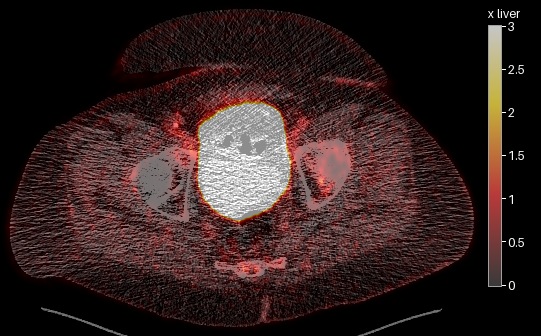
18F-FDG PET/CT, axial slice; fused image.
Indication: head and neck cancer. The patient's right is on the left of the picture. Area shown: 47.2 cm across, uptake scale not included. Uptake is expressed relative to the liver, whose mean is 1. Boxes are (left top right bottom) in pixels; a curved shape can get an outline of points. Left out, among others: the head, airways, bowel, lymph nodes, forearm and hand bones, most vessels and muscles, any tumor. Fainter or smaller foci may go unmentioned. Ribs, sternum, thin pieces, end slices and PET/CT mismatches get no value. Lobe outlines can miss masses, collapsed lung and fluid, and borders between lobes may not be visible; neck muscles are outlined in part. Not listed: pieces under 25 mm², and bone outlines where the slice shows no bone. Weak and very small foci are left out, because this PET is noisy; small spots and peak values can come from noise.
The slice passes through the pelvis.
The bladder is at (204 154 277 189), peak above the display maximum of 3 x liver. Left external iliac or femoral artery: (297 117 308 129). Right external iliac or femoral artery at (168 123 177 131). Left external iliac or femoral vein: (285 127 299 154). The right external iliac or femoral vein is at (177 129 193 145). Left gluteus maximus (289 206 411 277): about 0.3 x liver. Right gluteus maximus (78 220 216 287): about 0.3 x liver. Left gluteus medius, (345 129 405 213), about 0.3 x liver. Right gluteus medius, (67 157 108 216), about 0.3 x liver. Left gluteus minimus (340 132 370 202): about 0.3 x liver. Right gluteus minimus outline 106,178 111,178 124,194 140,201 146,210 134,210 107,196 101,186 101,181: about 0.3 x liver. Left iliopsoas muscle (308 106 358 139): about 0.3 x liver. Right iliopsoas muscle, (132 121 165 146), about 0.3 x liver. Left iliac bone and acetabulum (294 138 350 210): about 0.5 x liver. Right iliac bone and acetabulum (146 146 196 220): about 0.3 x liver. Sacrum (215 257 285 277): about 0.8 x liver. Right femur, (130 155 173 196), about 0.1 x liver.
Increased uptake in or close to the bladder lies at (198 103 290 220); peak above the display maximum of 3 x liver. The bladder's uptake reaches beyond its CT outline.